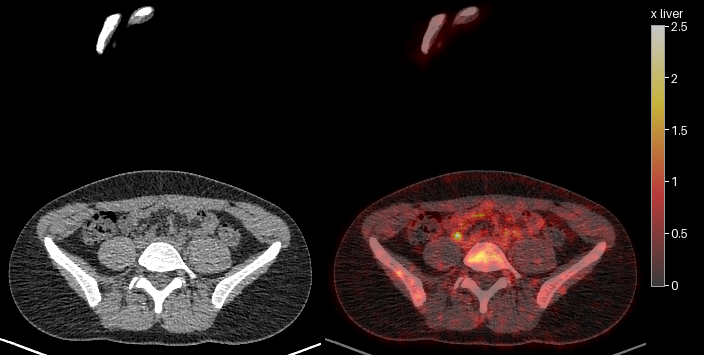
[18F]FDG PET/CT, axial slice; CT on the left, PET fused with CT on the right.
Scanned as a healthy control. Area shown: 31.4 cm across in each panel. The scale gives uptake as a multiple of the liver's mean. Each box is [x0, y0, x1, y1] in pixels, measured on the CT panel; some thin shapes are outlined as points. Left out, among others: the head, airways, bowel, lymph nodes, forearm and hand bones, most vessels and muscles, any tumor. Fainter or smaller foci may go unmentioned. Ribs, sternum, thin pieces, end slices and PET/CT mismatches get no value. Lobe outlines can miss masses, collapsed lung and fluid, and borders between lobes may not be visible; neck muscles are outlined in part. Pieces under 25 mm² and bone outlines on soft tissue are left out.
Level of the iliac crests.
Outlined structures:
- Left common iliac artery: [177, 235, 185, 242]
- Right iliac artery: [146, 229, 154, 237]
- Left iliac vein: [157, 237, 182, 248]
- Right iliac vein: [134, 237, 148, 248]
- Left deep back muscles: [165, 292, 211, 331]; mean uptake 0.3 times the liver's
- Right deep back muscles: [100, 284, 151, 328]; mean uptake 0.2 times the liver's
- Left gluteus medius: outline 260,269 265,269 265,273 243,289 241,294 229,300 232,290
- Right gluteus medius: [57, 266, 82, 296]
- Left psoas: [186, 238, 228, 271]; mean uptake 0.3 times the liver's
- Right psoas: [99, 237, 136, 266]; mean uptake 0.2 times the liver's
- Right iliacus: [66, 254, 96, 274]
- Left ilium: outline 276,241 281,243 276,256 235,283 217,308 212,303 217,284 255,261; mean uptake 0.7 times the liver's
- Right ilium: outline 45,237 96,281 101,297 96,305 91,306 78,281 52,259; mean uptake 0.8 times the liver's
- Vertebra: [139, 243, 194, 277] and outline 142,278 157,290 164,289 174,280 181,281 181,286 168,292 157,313 154,297 144,286 137,286; mean uptake 1.1 times the liver's